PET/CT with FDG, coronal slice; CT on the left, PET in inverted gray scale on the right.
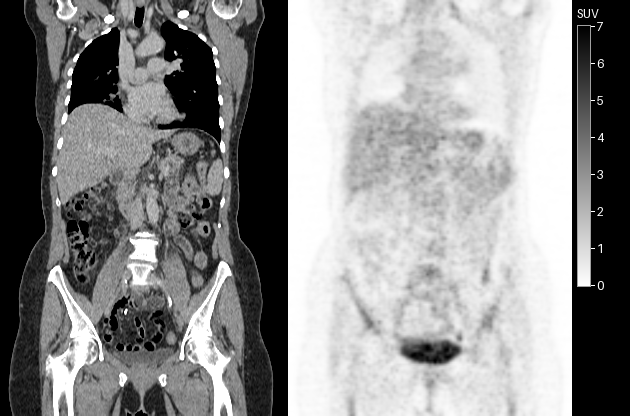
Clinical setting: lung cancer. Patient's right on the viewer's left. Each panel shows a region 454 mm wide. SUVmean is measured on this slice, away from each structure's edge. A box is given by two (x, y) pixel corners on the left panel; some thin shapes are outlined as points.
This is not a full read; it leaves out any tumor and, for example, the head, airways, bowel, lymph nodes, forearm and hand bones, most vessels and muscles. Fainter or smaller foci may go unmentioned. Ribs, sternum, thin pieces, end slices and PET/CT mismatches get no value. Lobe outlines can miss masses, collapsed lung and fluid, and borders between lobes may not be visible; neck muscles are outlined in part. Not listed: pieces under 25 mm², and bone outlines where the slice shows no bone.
The plane lies in the middle of the trunk.
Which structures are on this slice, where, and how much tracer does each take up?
Urinary bladder, (120, 347)-(172, 364), peak above SUV 7, the top of the scale. Liver (56, 105)-(174, 203): SUVmean 2.3. Left lower lobe (159, 97)-(219, 141): SUVmean 0.4, well below the liver. The right lower lobe is at (68, 107)-(71, 111) and (117, 107)-(121, 111). Right middle lobe (68, 86)-(120, 108): SUVmean 0.6, well below the liver. The left upper lobe is at (161, 22)-(217, 106), SUVmean 0.5, well below the liver. Right upper lobe, (70, 28)-(118, 91), SUVmean 0.5, well below the liver. Pancreas, (158, 154)-(183, 175) and (115, 180)-(134, 205), SUVmean 1.9, below the liver. The spleen is at (206, 159)-(222, 194) and (211, 150)-(214, 155), SUVmean 2.2, similar to the liver. Stomach (169, 133)-(200, 155): SUVmean 2.4, similar to the liver. The right thyroid lobe is at (129, 4)-(133, 16). Myocardium, (158, 101)-(179, 123), SUVmean 1.8, below the liver. The left atrium is at (129, 82)-(165, 115), SUVmean 1.5, below the liver. Right atrium: (125, 105)-(138, 117). Left ventricle at (161, 109)-(165, 113). The aorta is at (136, 37)-(163, 57) and (145, 193)-(158, 224), SUVmean 1.5, below the liver. The left iliac artery is at (159, 279)-(165, 286). Left iliac vein: (147, 274)-(163, 288) and (176, 315)-(182, 327). The right iliac vein is at outline (126, 268) (130, 270) (130, 276) (126, 279) (123, 288) (114, 296) (111, 302) (111, 308) (107, 316) (105, 316) (105, 307) (117, 291) (122, 274). Inferior vena cava: (129, 199)-(143, 228) and (131, 114)-(142, 125). The portal and splenic vein is at (98, 148)-(114, 156) and (159, 165)-(168, 179). Pulmonary artery (129, 58)-(163, 81): SUVmean 1.5, below the liver. Left gluteus medius, (219, 277)-(240, 344), SUVmean 0.9. Right gluteus medius (39, 285)-(59, 355): SUVmean 1.0. The left gluteus minimus is at (211, 300)-(226, 346), SUVmean 0.8. Right gluteus minimus, (53, 296)-(69, 351), SUVmean 0.8. The left iliopsoas is at (162, 255)-(214, 319), SUVmean 0.8. Right iliopsoas, outline (119, 242) (122, 242) (126, 249) (122, 271) (108, 303) (100, 311) (95, 321) (91, 321) (80, 305) (73, 299) (68, 291) (67, 283) (76, 292) (90, 300) (95, 288) (96, 277), SUVmean 0.8. Left ilium and acetabulum, outline (220, 260) (226, 262) (230, 274) (224, 277) (214, 298) (212, 312) (208, 319) (210, 336) (208, 338) (197, 336) (190, 344) (186, 344) (183, 347) (183, 357) (180, 359) (180, 349) (189, 322) (196, 309) (205, 301) (206, 296) (213, 288), SUVmean 1.9. Left inferior pubic (ischiopubic) ramus at (158, 373)-(165, 385). Right ilium and acetabulum outline (57, 264) (61, 270) (64, 286) (91, 322) (99, 339) (100, 349) (102, 350) (102, 359) (100, 361) (98, 350) (90, 342) (73, 340) (73, 337) (70, 336) (72, 322) (68, 314) (68, 307) (58, 287) (52, 280) (48, 280) (49, 272): SUVmean 2.0. The right inferior pubic (ischiopubic) ramus is at (119, 373)-(126, 385). The left clavicle is at (178, 9)-(187, 18). The right clavicle is at (104, 15)-(113, 23). The left femur is at (188, 335)-(231, 415), SUVmean 1.2. Right femur, (46, 337)-(95, 415), SUVmean 1.0. The left humerus is at (212, 0)-(241, 18), SUVmean 0.5. The right humerus is at (56, 0)-(75, 20), SUVmean 0.7. Vertebrae (parts of three levels) (135, 232)-(149, 235) and (129, 240)-(157, 261) and (128, 264)-(152, 284): SUVmean 2.0. Right ribs at (101, 28)-(110, 35) and (84, 39)-(91, 46) and (73, 54)-(78, 61) and (68, 67)-(72, 76) and (67, 81)-(70, 87) and (65, 96)-(69, 104) and (62, 114)-(66, 123) and (57, 139)-(62, 149) and (53, 167)-(55, 175) and (56, 199)-(59, 205). The left ribs are at (178, 24)-(186, 29) and (198, 34)-(205, 40) and (213, 47)-(216, 53) and (214, 60)-(218, 66) and (216, 77)-(219, 83) and (218, 96)-(222, 104) and (219, 118)-(223, 128) and (220, 142)-(224, 151) and (225, 167)-(228, 177) and (220, 197)-(224, 205).